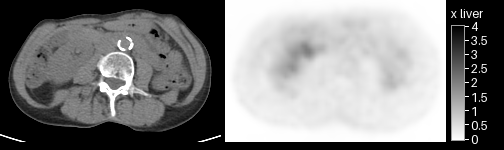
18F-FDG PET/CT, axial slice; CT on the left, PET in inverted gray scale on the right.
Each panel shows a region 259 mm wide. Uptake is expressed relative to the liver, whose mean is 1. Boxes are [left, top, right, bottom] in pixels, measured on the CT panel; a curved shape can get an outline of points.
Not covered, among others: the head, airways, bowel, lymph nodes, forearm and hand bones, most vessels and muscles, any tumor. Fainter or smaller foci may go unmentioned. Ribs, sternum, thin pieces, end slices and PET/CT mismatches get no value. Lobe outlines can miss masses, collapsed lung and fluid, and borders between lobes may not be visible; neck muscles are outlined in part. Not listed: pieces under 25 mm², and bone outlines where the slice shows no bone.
The slice passes through the abdomen.
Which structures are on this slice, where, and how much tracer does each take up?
| Structure | Location | Uptake |
|---|---|---|
| left kidney | [159, 67, 172, 87] | - |
| right kidney | [48, 44, 75, 82] | mean uptake 1.3 times the liver's |
| stomach | [123, 22, 145, 27] | - |
| aorta | [117, 37, 133, 49] | - |
| inferior vena cava | [100, 45, 113, 50] | - |
| left deep back muscles | [117, 97, 161, 124] | mean uptake 0.3 times the liver's |
| right deep back muscles | [63, 91, 108, 122] | mean uptake 0.3 times the liver's |
| left psoas | [136, 58, 150, 87] | mean uptake 0.3 times the liver's |
| right psoas | [74, 57, 96, 81] | mean uptake 0.5 times the liver's |
| vertebra | outline 113,52 123,53 131,59 133,74 130,82 146,94 120,92 114,97 112,115 111,100 105,91 100,90 98,83 105,83 113,91 126,84 123,79 103,75 99,69 102,58 | mean uptake 0.6 times the liver's |